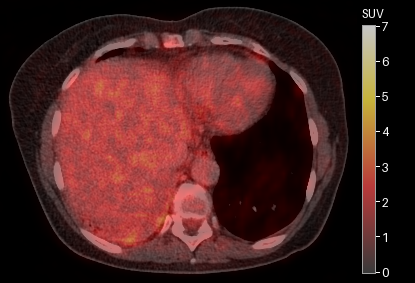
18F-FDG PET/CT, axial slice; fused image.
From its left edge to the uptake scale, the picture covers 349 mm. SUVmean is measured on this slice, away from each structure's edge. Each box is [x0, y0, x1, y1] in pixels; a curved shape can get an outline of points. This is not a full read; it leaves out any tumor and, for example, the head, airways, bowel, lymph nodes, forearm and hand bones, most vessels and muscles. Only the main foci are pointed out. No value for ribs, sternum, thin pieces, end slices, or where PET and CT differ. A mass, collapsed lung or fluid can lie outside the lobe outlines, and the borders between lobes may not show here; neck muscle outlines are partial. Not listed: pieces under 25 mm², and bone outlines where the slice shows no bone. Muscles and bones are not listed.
Level of the lung bases and upper abdomen.
The liver is at [58, 58, 185, 222], SUVmean 2.2. The left lower lobe is at [212, 108, 311, 239], SUVmean 0.5, well below the liver. Right middle lobe: [103, 49, 122, 57]. Left upper lobe at [270, 63, 303, 110]. Myocardium, [206, 60, 274, 134], SUVmean 1.7, below the liver. The left ventricle is at [227, 66, 266, 116], SUVmean 1.9, similar to the liver. Right ventricle [173, 52, 243, 111]: SUVmean 1.7, below the liver. Aorta [192, 157, 219, 185]: SUVmean 1.7, below the liver. The inferior vena cava is at [163, 141, 186, 168], SUVmean 2.3, similar to the liver.